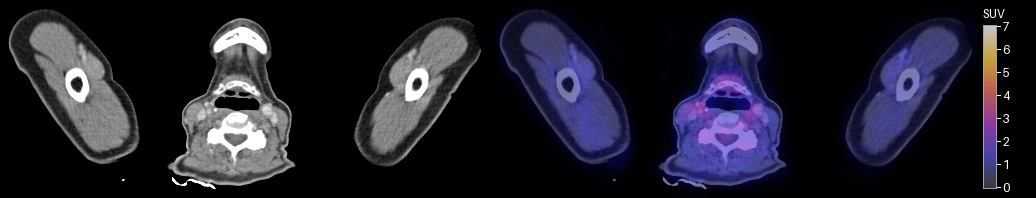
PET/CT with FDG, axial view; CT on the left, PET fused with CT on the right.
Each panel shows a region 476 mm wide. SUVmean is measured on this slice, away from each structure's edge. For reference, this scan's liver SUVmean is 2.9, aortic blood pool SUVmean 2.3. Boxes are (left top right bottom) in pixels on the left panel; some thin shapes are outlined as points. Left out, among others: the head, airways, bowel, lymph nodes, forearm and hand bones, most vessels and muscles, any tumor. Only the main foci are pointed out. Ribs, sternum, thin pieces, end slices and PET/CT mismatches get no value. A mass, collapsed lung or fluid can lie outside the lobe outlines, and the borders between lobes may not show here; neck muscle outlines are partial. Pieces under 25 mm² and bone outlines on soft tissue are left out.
Level of the middle cervical spine.
| Structure | Location | Uptake |
|---|---|---|
| left humerus | (405 67 428 101) | SUVmean about 0.8 |
| right humerus | (66 67 88 102) | SUVmean about 0.7 |
| cervical vertebrae (parts of two levels) | (227 112 246 122) and outline 224,121 230,129 239,130 252,124 250,131 261,130 264,145 258,148 244,146 237,149 233,157 233,152 224,143 208,140 208,132 221,129 | SUVmean about 2.0 |